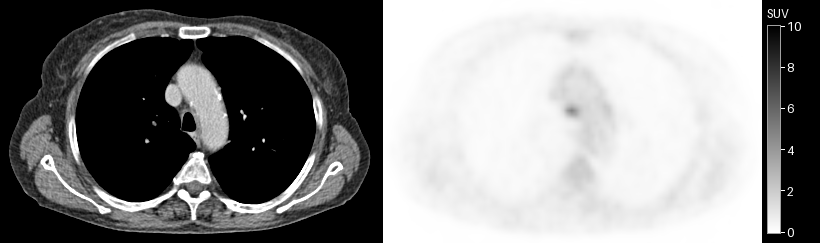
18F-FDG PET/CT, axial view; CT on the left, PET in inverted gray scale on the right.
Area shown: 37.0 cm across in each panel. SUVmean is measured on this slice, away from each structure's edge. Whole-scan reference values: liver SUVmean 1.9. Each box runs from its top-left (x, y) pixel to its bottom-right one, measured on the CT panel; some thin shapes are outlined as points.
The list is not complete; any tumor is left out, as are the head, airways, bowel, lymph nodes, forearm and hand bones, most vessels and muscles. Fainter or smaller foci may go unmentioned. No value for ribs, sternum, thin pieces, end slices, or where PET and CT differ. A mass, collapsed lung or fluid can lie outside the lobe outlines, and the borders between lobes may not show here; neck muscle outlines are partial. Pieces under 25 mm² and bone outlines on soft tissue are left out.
Chest.
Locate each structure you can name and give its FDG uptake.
The left lower lobe is at (214, 171) to (284, 202), SUVmean 0.3, well below the liver. The left upper lobe is at (197, 37) to (314, 188), SUVmean 0.3, well below the liver. Right upper lobe (77, 38) to (194, 200): SUVmean 0.3, well below the liver. Aorta, (178, 64) to (227, 148), SUVmean 1.3, below the liver. Left deep back muscles (198, 201) to (227, 220): SUVmean 1.0. The right deep back muscles are at (160, 200) to (188, 219), SUVmean 0.8. The left scapula is at outline (334, 162) (339, 162) (342, 166) (341, 169) (328, 175) (317, 191) (284, 210) (277, 211) (278, 208) (315, 190) (329, 166). The right scapula is at outline (46, 155) (52, 158) (56, 171) (71, 188) (109, 210) (101, 212) (92, 202) (69, 190) (53, 171) (42, 165) (41, 160). Sternum at (179, 27) to (209, 38). Vertebra, (178, 152) to (209, 184) and (178, 192) to (209, 219), SUVmean 1.9. The right ribs are at (88, 35) to (133, 71) and (69, 118) to (79, 162) and outline (175, 178) (176, 190) (173, 193) (156, 205) (137, 210) (125, 210) (112, 205) (97, 191) (128, 203) (144, 203) (169, 192) (174, 187). Left ribs at (258, 40) to (301, 73) and (314, 100) to (321, 126) and outline (312, 155) (310, 168) (301, 182) (284, 200) (270, 208) (256, 213) (233, 210) (220, 197) (241, 204) (279, 200).
Focal uptake in the chest, near the midline, next to the aorta, at (182, 106) to (191, 115): peak SUV 4.8 in this picture.